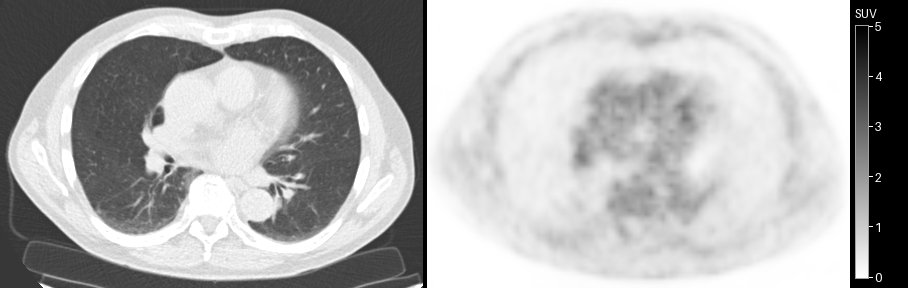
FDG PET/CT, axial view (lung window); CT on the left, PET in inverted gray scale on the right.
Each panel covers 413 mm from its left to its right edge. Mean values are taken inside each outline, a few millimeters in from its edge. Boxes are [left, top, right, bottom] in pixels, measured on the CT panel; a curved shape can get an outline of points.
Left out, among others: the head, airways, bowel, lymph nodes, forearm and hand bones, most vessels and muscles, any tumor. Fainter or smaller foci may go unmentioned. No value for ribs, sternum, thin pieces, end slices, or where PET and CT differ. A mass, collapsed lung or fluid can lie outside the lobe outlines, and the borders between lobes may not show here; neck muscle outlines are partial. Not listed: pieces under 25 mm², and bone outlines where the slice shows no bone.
Thoracic level.
| Structure | Location | Uptake |
|---|---|---|
| left lower lobe | [248, 157, 358, 236] and [268, 184, 274, 194] and [277, 184, 284, 195] | SUVmean 0.5 |
| right lower lobe | [85, 163, 189, 234] and [124, 208, 148, 227] | SUVmean 0.4 |
| right middle lobe | [85, 64, 164, 163] | SUVmean 0.4 |
| left upper lobe | [224, 37, 360, 170] | SUVmean 0.3 |
| right upper lobe | outline 143,35 193,41 218,51 221,59 176,74 164,93 161,88 140,85 113,63 97,68 87,78 84,91 87,122 93,134 120,160 130,165 85,193 77,177 71,147 71,123 77,95 94,64 103,55 123,41 | SUVmean 0.4 |
| myocardium | [262, 80, 298, 131] | SUVmean 1.1 |
| left atrium | [208, 131, 259, 170] | SUVmean 1.6 |
| aorta | [165, 77, 213, 122] and [240, 189, 273, 220] | SUVmean 1.8 |
| junction of the right ventricular outflow tract and the main pulmonary artery | [216, 64, 255, 107] | SUVmean 1.4 |
| left deep back muscles | [213, 240, 258, 264] | SUVmean 0.7 |
| right deep back muscles | [157, 237, 201, 262] | SUVmean 0.7 |
| left scapula | outline 387,176 391,176 390,183 359,211 359,206 372,189 | - |
| right scapula | outline 34,142 37,142 43,148 50,171 64,186 65,192 55,182 48,170 38,161 32,148 | - |
| sternum | [204, 27, 235, 43] | - |
| vertebrae (parts of three levels) | [190, 183, 232, 217] and [193, 221, 201, 230] and [217, 221, 226, 230] and [190, 228, 227, 251] and [204, 251, 210, 259] | - |
| right ribs | [125, 26, 155, 39] and [74, 55, 95, 87] and [60, 108, 70, 134] and [63, 151, 75, 188] and outline 187,208 188,224 156,244 120,244 108,239 94,224 95,218 117,234 149,237 179,222 | - |
| left ribs | [283, 27, 303, 37] and [334, 58, 352, 87] and [359, 108, 367, 134] and [354, 158, 367, 196] and outline 234,209 239,221 248,229 277,245 303,243 337,221 338,225 323,242 310,250 274,251 245,242 230,227 229,218 | - |